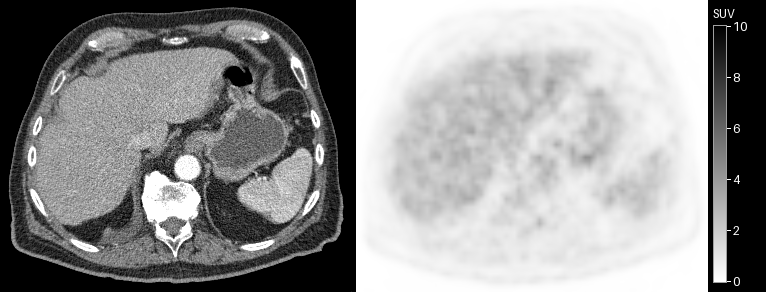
FDG PET/CT, transverse slice; left: CT; right: PET, darker meaning more uptake.
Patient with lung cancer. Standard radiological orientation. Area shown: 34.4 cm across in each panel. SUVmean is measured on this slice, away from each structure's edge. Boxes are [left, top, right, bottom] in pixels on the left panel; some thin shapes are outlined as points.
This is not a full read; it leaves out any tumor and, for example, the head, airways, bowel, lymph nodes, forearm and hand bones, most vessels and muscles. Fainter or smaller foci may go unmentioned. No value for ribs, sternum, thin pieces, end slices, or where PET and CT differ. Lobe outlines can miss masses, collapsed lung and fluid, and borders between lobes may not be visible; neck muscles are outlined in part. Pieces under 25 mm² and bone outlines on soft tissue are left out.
Abdomen.
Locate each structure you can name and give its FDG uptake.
[{"structure": "liver", "location": "[35, 47, 234, 224]", "uptake": "SUVmean 2.4"}, {"structure": "spleen", "location": "[237, 148, 311, 223]", "uptake": "SUVmean 1.9, below the liver"}, {"structure": "stomach", "location": "[188, 57, 291, 180]", "uptake": "SUVmean 1.8; in or next to it: peak SUV 4.3 in this picture"}, {"structure": "aorta", "location": "[174, 154, 199, 180]", "uptake": "SUVmean 2.4, similar to the liver"}, {"structure": "inferior vena cava", "location": "[131, 131, 153, 150]", "uptake": "SUVmean 2.2, similar to the liver"}, {"structure": "left deep back muscles", "location": "[182, 238, 238, 263]", "uptake": "SUVmean 0.9"}, {"structure": "right deep back muscles", "location": "[109, 239, 168, 264]", "uptake": "SUVmean 0.9"}, {"structure": "vertebrae (parts of two levels)", "location": "[142, 173, 199, 221] and [182, 224, 190, 230] and [155, 225, 165, 234] and outline 188,231 190,231 191,235 181,242 176,255 172,254 172,250 167,243 157,237 165,235 174,238", "uptake": "SUVmean 1.5"}, {"structure": "right ribs", "location": "[51, 71, 64, 93] and [34, 118, 41, 133] and [28, 147, 34, 166] and [31, 190, 45, 215] and [71, 239, 98, 250]"}, {"structure": "left ribs", "location": "[292, 60, 305, 87] and [311, 111, 319, 126] and [316, 144, 322, 163] and [303, 191, 318, 213] and [242, 241, 271, 249]"}]